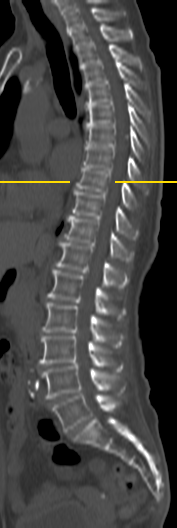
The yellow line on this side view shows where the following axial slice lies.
The line crosses the T9 vertebral body.
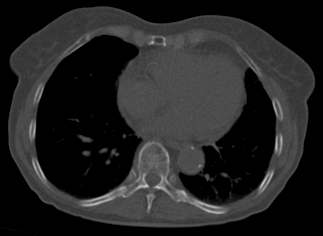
Axial CT, bone window.
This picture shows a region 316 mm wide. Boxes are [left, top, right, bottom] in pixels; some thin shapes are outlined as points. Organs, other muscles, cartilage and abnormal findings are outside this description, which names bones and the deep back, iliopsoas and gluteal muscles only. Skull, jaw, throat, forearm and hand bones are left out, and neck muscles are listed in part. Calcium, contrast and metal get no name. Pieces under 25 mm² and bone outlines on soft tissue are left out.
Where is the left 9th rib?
Outline 177,187 196,200 226,210 223,213 213,213 182,201 and [170, 174, 175, 184].
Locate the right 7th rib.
At [30, 122, 35, 142].
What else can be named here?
Right 8th rib: [33, 159, 52, 190]
Part of T8: [147, 192, 155, 208]
T9 vertebra: [124, 142, 179, 201]
Left 8th rib: [254, 171, 272, 198]
Right 5th rib: [63, 37, 87, 56]
Right 9th rib: outline 133,169 136,175 126,185 120,196 99,204 82,205 83,200 96,199 124,184
Right deep back muscles: [113, 192, 144, 213]
Right 6th rib: [33, 85, 42, 104]
Left 5th rib: [239, 49, 261, 76]
Sternum: [146, 36, 167, 45]
Left 7th rib: [274, 134, 281, 156]
Left deep back muscles: [154, 196, 193, 218]
Left 6th rib: [273, 99, 281, 121]